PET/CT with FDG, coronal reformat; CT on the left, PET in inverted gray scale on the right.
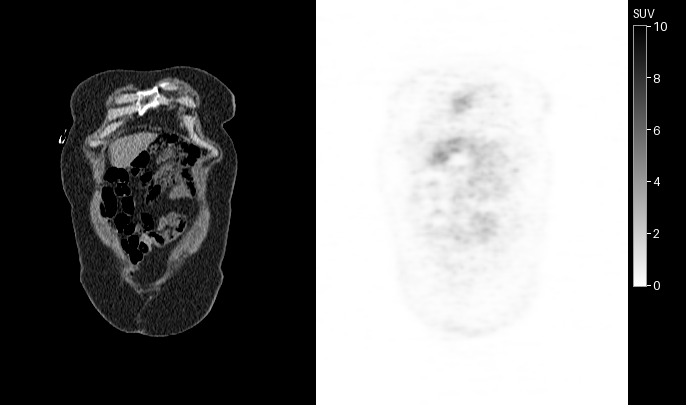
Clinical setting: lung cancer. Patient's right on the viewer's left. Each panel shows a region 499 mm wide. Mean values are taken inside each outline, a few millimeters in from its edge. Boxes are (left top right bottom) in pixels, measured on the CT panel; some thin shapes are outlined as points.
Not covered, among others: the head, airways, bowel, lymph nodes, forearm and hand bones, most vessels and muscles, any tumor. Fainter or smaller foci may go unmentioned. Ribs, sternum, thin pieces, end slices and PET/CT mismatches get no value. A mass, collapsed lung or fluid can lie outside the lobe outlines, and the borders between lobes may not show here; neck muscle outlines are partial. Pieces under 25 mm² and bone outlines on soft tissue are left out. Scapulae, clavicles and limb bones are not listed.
The plane lies in the front part of the trunk.
Liver, (108 133 156 168), mean SUV 2.5. The sternum is at (136 86 158 113).